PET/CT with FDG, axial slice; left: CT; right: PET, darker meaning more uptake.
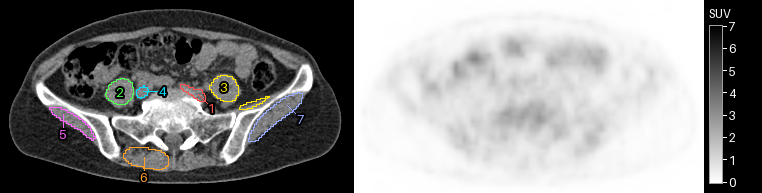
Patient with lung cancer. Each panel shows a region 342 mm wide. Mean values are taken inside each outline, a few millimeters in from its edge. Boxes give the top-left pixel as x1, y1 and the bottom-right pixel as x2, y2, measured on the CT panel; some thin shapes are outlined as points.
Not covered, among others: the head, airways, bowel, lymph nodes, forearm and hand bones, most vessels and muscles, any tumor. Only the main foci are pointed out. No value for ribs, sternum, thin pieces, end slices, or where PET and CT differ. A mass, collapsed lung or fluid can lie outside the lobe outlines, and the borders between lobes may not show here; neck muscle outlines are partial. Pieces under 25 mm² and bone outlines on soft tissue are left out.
Pelvic level.
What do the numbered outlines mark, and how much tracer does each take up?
1: left iliac vein
2: right psoas, SUVmean 0.8
3: left psoas and iliacus, SUVmean 0.8
4: right iliac vein
5: right gluteus medius, SUVmean 0.6
6: right deep back muscles, SUVmean 0.7
7: left gluteus medius, SUVmean 0.5
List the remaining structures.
Left iliac artery: x1=203 y1=82 x2=210 y2=89
Right iliac artery: x1=137 y1=79 x2=148 y2=86
Left deep back muscles: x1=179 y1=149 x2=216 y2=169; SUVmean 0.6
Left ilium: outline 303,63 308,63 312,69 309,90 276,100 264,110 252,123 242,154 226,163 220,154 232,133 237,115 263,106 289,88; SUVmean 1.1
Right ilium: outline 38,80 66,103 81,111 107,117 119,154 114,159 104,156 97,137 85,120 64,106 41,102 35,90; SUVmean 1.1
Sacrum: x1=112 y1=97 x2=236 y2=149; SUVmean 1.8